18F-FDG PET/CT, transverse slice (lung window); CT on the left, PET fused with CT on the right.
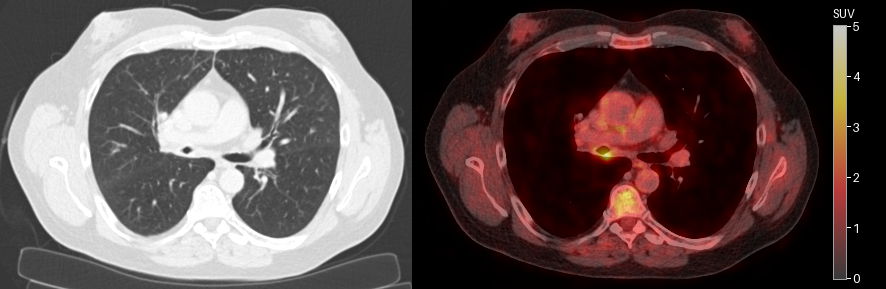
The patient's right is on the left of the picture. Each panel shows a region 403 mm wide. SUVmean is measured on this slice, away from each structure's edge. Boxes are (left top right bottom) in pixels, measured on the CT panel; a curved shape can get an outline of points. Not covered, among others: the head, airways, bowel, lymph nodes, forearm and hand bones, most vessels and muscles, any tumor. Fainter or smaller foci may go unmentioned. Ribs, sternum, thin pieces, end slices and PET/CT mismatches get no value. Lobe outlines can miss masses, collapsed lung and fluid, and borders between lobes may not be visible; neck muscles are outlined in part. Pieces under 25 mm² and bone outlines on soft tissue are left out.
Thoracic level.
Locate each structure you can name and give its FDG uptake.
Anatomy and uptake:
Left lower lobe: (232 145 339 237); SUVmean about 0.4
Right lower lobe: (100 157 214 235); SUVmean about 0.4
Left upper lobe: (214 47 339 154); SUVmean about 0.4
Right upper lobe: (88 48 213 188); SUVmean about 0.3
Aorta: (183 92 218 124) and (219 169 242 192); SUVmean about 1.6
Pulmonary artery: (176 98 245 143) and (257 150 273 166); SUVmean about 1.5
Left deep back muscles: (219 238 256 260); SUVmean about 1.0
Right deep back muscles: (171 236 208 258); SUVmean about 1.1
Left scapula: outline 365,158 368,158 370,163 368,172 354,183 347,203 337,210 337,206 346,195
Right scapula: outline 55,157 65,160 69,189 90,212 90,215 84,213 70,194 64,174 50,164 50,160
Sternum: (196 34 234 48)
Vertebrae (parts of two levels): (192 185 228 218) and (217 221 228 231) and (196 222 205 231) and (194 227 219 246) and (229 233 245 243); SUVmean about 2.8
Right ribs: (85 81 98 109) and (80 144 90 169) and outline 95,196 99,196 105,202 116,219 114,221 116,229 128,236 130,238 128,240 109,226 97,206 and (177 212 194 234)
Left ribs: (323 69 339 92) and (340 125 348 144) and (329 172 341 198) and outline 231,211 239,222 268,238 305,237 291,248 256,245 229,222 227,217
Focal uptake in the chest, right of the midline, next to the right lower lobe, at (183 150 195 159): peak SUV 4.4 in this picture.